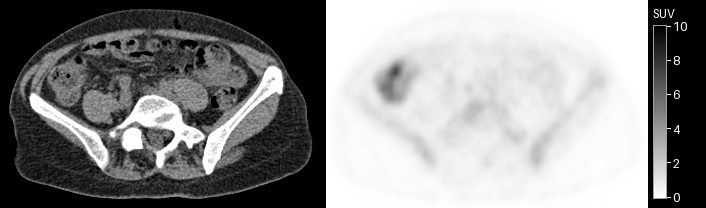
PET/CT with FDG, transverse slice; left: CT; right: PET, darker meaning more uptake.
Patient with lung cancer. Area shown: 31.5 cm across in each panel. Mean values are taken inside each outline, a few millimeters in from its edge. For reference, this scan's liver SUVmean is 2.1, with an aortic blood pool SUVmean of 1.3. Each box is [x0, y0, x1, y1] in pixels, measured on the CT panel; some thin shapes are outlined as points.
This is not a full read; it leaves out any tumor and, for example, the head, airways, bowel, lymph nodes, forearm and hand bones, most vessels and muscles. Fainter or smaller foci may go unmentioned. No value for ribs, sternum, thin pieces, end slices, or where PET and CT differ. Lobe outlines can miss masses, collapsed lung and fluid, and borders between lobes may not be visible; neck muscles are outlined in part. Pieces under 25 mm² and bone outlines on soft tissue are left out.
Pelvic level.
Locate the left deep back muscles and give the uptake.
At [166, 152, 199, 179]; SUVmean 0.6.
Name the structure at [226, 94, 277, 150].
Left gluteus medius, SUVmean 0.7.
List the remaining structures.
Left gluteus maximus: [223, 151, 242, 163]
Right psoas: [83, 91, 117, 120]; SUVmean 0.8
Right ilium: outline 32,92 75,123 96,132 107,149 104,168 98,165 73,131 32,108 29,102; SUVmean 1.6
Left iliac artery: [160, 81, 171, 88]
Sacrum: outline 175,114 204,137 191,146 180,140 165,154 164,162 158,167 155,152 171,143 175,132 146,124 168,120 and [125, 129, 140, 142] and [111, 131, 116, 137]; SUVmean 1.7
Left psoas: [171, 80, 207, 110]; SUVmean 0.9
Right gluteus medius: outline 44,118 50,118 67,127 79,138 80,145 75,145 67,137 51,128 44,122
Right deep back muscles: [111, 152, 153, 179]; SUVmean 0.5
Right common iliac vein: [118, 92, 131, 108]
Left iliac vein: [145, 87, 177, 100]
Left ilium: outline 271,64 281,71 281,91 265,97 233,127 213,170 206,173 203,155 209,135 248,102; SUVmean 1.8
Right iliacus: [68, 114, 84, 123]
Vertebra: [118, 95, 177, 126] and [129, 141, 140, 148]; SUVmean 2.1
Left iliacus: [214, 100, 245, 126]
Right iliac artery: [118, 75, 130, 91]
Further areas of uptake in the abdomen or pelvis: [54, 63, 75, 99]; peak SUV 7.1 in this picture.